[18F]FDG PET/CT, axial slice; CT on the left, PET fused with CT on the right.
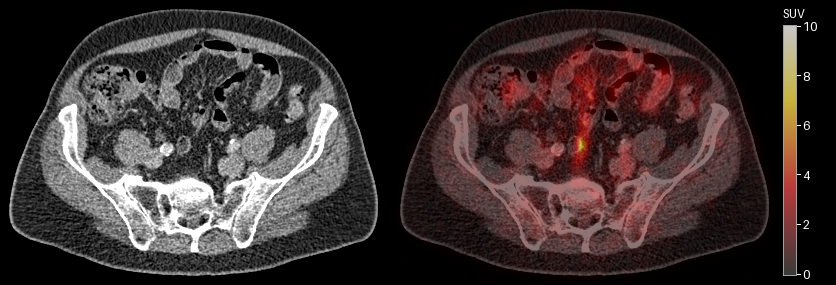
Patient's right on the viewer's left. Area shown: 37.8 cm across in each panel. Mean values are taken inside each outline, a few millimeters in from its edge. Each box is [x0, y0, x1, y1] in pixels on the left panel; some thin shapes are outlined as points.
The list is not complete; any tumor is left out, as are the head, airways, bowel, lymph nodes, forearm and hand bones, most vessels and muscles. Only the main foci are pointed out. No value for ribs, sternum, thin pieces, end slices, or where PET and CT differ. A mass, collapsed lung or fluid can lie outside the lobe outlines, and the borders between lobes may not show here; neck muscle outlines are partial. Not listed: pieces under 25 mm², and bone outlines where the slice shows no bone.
Pelvic level.
Left iliac artery at [230, 138, 240, 148]. Right iliac artery: [159, 143, 172, 154]. Left iliac vein, [221, 155, 245, 174], mean SUV 2.2. The right iliac vein is at [146, 149, 161, 166]. Left paraspinal muscles [201, 232, 231, 253]: mean SUV 0.9. Right paraspinal muscles [155, 234, 188, 253]: mean SUV 0.8. Left gluteus maximus, [259, 214, 308, 239], mean SUV 0.5. Right gluteus maximus: [92, 223, 123, 240]. Left gluteus medius outline 338,132 345,135 348,144 345,173 340,182 325,196 266,222 264,215 273,200 287,186 311,174 324,162: mean SUV 0.7. Right gluteus medius, outline 45,147 51,147 78,180 111,204 120,217 120,225 105,222 65,202 47,185 41,170 41,154, mean SUV 0.7. Right gluteus minimus: [56, 129, 61, 145]. Left iliacus muscle outline 313,111 318,112 317,126 305,156 282,173 272,176 262,173 262,166 274,160 289,144 303,139 307,120: mean SUV 0.6. Left psoas muscle [241, 129, 274, 163]: mean SUV 0.8. Right iliopsoas muscle, [78, 131, 151, 180], mean SUV 0.8. Left iliac bone, outline 323,103 334,107 337,114 326,129 322,151 311,165 290,177 272,195 255,224 251,242 239,248 233,239 233,226 236,214 252,190 253,177 258,175 272,180 283,177 306,156 315,137, mean SUV 1.2. Right iliac bone outline 70,104 77,107 75,122 81,162 102,183 115,183 126,175 121,184 126,196 137,204 154,231 154,239 146,250 133,245 126,221 112,201 88,177 79,173 62,153 64,127 59,112: mean SUV 1.1. Sacrum [124, 175, 252, 248]: mean SUV 1.3.
There is increased uptake outside the named organs at [186, 134, 194, 155] (SUV up to 6.9 here).